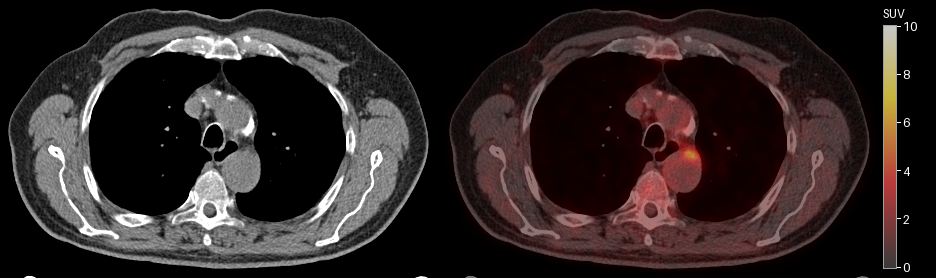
PET/CT with FDG, axial slice; CT on the left, PET fused with CT on the right.
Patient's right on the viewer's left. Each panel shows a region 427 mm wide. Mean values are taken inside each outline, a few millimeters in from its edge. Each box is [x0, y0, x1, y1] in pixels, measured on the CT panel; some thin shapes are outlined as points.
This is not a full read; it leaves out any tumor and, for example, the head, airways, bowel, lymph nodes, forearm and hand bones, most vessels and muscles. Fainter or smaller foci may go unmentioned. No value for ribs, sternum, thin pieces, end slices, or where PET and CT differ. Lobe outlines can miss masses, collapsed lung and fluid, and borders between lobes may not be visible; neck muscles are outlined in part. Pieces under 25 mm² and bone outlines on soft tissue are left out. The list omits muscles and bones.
Chest.
Left lower lobe [236, 193, 309, 220]: SUVmean about 0.6. Left upper lobe, [224, 57, 345, 206], SUVmean about 0.5. Right upper lobe [89, 53, 217, 214]: SUVmean about 0.4. The aorta is at [223, 152, 260, 192] and [215, 97, 251, 132], SUVmean about 1.8 away from the focus.
Focal uptake at the edge of the aorta, at [243, 149, 256, 159]: peak SUV 5.7 in this picture.